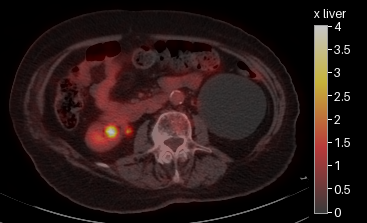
FDG PET/CT, axial slice; fused image.
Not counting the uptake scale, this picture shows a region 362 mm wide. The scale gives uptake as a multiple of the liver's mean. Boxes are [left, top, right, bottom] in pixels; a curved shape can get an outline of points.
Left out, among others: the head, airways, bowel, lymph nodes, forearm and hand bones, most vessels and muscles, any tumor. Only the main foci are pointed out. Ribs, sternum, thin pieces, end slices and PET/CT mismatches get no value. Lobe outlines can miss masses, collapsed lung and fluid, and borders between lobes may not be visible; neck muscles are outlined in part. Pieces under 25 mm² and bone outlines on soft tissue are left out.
The slice passes through the abdomen.
Anatomy and uptake:
- Right kidney: [85, 118, 126, 152]; mean uptake 1.2 times the liver's
- Aorta: [170, 90, 184, 104]
- Inferior vena cava: [147, 103, 161, 112]
- Left deep back muscles: [182, 154, 223, 186]; mean uptake 0.2 times the liver's
- Right deep back muscles: [120, 161, 170, 188]; mean uptake 0.2 times the liver's
- Left psoas: [193, 116, 207, 143]
- Right psoas: [134, 124, 148, 151]; mean uptake 0.3 times the liver's
- Vertebrae (parts of two levels): [147, 112, 210, 161] and [177, 151, 185, 159] and [161, 153, 171, 163] and [174, 171, 178, 181]; mean uptake 0.5 times the liver's
- Right rib: [97, 163, 110, 169]
Increased uptake in or close to the right kidney lies at [105, 126, 117, 137]; peak over 4 x liver, where the scale ends.